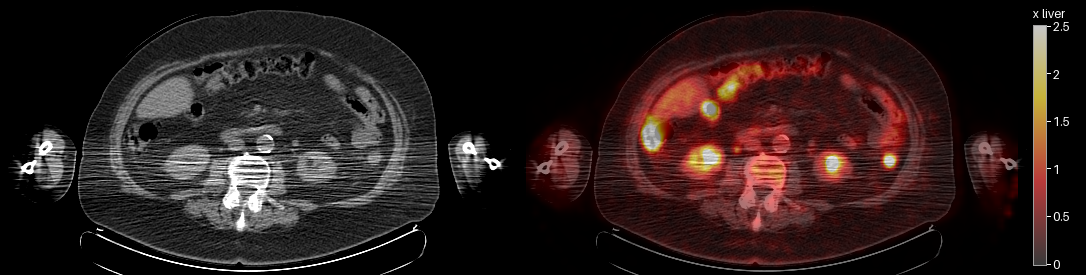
[18F]FDG PET/CT, axial view; CT on the left, PET fused with CT on the right.
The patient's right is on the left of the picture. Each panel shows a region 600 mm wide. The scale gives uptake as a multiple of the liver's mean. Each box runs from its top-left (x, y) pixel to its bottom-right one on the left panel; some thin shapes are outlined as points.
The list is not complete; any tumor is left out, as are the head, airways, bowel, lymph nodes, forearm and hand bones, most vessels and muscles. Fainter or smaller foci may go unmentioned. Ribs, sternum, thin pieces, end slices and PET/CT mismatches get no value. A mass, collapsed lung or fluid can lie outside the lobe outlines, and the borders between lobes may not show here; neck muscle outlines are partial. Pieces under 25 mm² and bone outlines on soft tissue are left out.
Abdominal level.
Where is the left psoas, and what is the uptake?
At (270, 166) to (284, 195); mean uptake 0.3 times the liver's.
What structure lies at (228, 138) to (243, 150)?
Inferior vena cava.
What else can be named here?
Right psoas: (206, 159) to (226, 189); mean uptake 0.5 times the liver's
Right kidney: (164, 144) to (209, 179); mean uptake 2.0 times the liver's
Left deep back muscles: (248, 206) to (295, 230); mean uptake 0.3 times the liver's
Left kidney: (297, 152) to (336, 182); mean uptake 1.8 times the liver's
Right deep back muscles: (187, 200) to (234, 227); mean uptake 0.3 times the liver's
Liver: (136, 75) to (194, 118); mean uptake on this slice 1.0 times the whole liver's mean
Vertebrae (parts of two levels): (223, 153) to (282, 210) and (229, 195) to (238, 207) and (248, 198) to (254, 209) and (238, 216) to (243, 225); mean uptake 1.1 times the liver's
Aorta: (256, 135) to (273, 151); mean uptake 0.8 times the liver's
On PET there is increased uptake at (310, 156) to (323, 171), in or next to the left kidney (peak above 2.5 times the liver's mean, the top of the scale). On PET there is increased uptake at (186, 149) to (202, 168), in or next to the right kidney (peak above 2.5 times the liver's mean, the top of the scale).
There is increased uptake outside the named organs at (368, 155) to (378, 166) and (210, 83) to (218, 91) (highest among them: peak above 2.5 times the liver's mean, the top of the scale). Uptake is also increased at (126, 120) to (144, 149) and (187, 102) to (200, 115) (highest among them: peak above 2.5 times the liver's mean, the top of the scale).